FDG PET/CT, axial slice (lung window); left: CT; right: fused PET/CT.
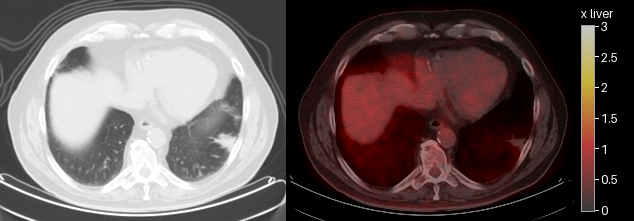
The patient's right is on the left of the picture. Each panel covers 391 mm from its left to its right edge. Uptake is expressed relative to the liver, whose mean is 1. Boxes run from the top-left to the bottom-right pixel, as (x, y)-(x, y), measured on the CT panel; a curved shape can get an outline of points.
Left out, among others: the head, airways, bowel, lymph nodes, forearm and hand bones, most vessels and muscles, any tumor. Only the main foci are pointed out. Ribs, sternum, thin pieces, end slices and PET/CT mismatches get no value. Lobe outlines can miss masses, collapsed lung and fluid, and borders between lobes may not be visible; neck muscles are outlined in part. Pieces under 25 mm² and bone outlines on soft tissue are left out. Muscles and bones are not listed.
Lower chest and upper abdomen.
On this slice:
Liver: (53, 73)-(122, 135); here 0.8 times the whole liver's mean
Left lower lobe: (166, 113)-(241, 181); mean uptake 0.3 times the liver's
Right lower lobe: (45, 80)-(134, 186); mean uptake 0.4 times the liver's
Right middle lobe: (55, 46)-(92, 74) and (49, 75)-(54, 80)
Left upper lobe: (197, 74)-(242, 118)
Myocardium: outline (202, 58) (212, 62) (217, 70) (218, 76) (212, 92) (202, 106) (189, 117) (172, 117) (168, 112) (185, 109) (207, 86) (212, 78) (212, 68) (207, 64) (196, 66) (169, 88) (160, 101) (157, 98) (157, 88) (178, 70); mean uptake 0.4 times the liver's
Right atrium: (124, 67)-(151, 102); mean uptake 0.6 times the liver's
Left ventricle: (161, 65)-(212, 111); mean uptake 0.5 times the liver's
Right ventricle: (139, 48)-(201, 87); mean uptake 0.3 times the liver's
Aorta: (147, 128)-(166, 147); mean uptake 0.5 times the liver's
Inferior vena cava: (120, 92)-(144, 108)